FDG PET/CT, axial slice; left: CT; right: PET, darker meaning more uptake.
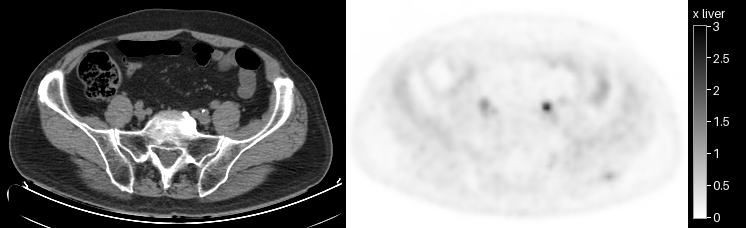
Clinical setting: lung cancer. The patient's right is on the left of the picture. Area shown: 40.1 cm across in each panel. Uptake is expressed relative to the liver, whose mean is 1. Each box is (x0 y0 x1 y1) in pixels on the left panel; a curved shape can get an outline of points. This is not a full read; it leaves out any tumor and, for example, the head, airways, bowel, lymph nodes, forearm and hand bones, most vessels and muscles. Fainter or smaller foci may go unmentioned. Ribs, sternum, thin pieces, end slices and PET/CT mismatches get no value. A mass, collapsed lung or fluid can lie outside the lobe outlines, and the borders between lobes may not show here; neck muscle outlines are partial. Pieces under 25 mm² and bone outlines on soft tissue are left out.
Pelvic level.
Anatomy and uptake:
Left iliac artery: (210 101 218 108)
Right iliac artery: (135 101 142 108)
Left iliac vein: (191 110 209 124)
Right iliac vein: (134 108 145 119)
Left deep back muscles: (172 174 194 197); mean uptake 0.3 times the liver's
Right deep back muscles: (135 169 160 195); mean uptake 0.3 times the liver's
Left gluteus maximus: (219 167 268 197); mean uptake 0.3 times the liver's
Right gluteus maximus: (74 160 107 189); mean uptake 0.3 times the liver's
Left gluteus medius: outline 298,105 303,109 305,117 304,133 299,145 281,158 235,170 236,163 246,153 288,124; mean uptake 0.3 times the liver's
Right gluteus medius: (40 107 101 164); mean uptake 0.3 times the liver's
Left iliopsoas: (212 95 275 138); mean uptake 0.3 times the liver's
Right iliopsoas: (85 97 132 128); mean uptake 0.4 times the liver's
Left ilium: outline 278,78 288,79 292,83 292,105 288,116 276,129 238,156 222,183 211,192 200,196 198,183 201,171 217,155 224,139 251,138 271,120 277,103 275,81; mean uptake 0.4 times the liver's
Right ilium: outline 55,71 61,75 62,97 70,113 93,129 113,131 115,144 131,167 131,192 122,190 112,182 94,140 41,101 38,92 40,83; mean uptake 0.4 times the liver's
Sacrum: (115 117 223 183); mean uptake 0.2 times the liver's